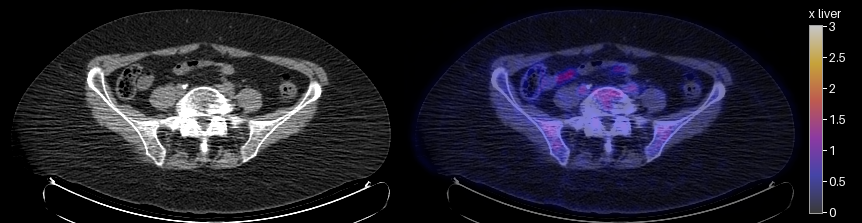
PET/CT with FDG, axial view; CT on the left, PET fused with CT on the right.
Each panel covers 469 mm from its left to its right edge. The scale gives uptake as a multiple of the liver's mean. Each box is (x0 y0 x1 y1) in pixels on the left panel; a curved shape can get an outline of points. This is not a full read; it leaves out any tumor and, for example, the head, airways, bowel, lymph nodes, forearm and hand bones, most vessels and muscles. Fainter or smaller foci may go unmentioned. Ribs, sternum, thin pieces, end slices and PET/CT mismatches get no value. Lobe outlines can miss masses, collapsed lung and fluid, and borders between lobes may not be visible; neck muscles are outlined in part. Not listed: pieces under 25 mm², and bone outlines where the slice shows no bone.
Pelvic level.
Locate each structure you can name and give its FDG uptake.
Structures:
- Left iliac artery: (225 82 233 88)
- Right iliac artery: (177 83 186 88)
- Left iliac vein: (216 84 233 95)
- Right iliac vein: (177 88 185 95)
- Left deep back muscles: (210 140 238 167); mean uptake 0.2 times the liver's
- Right deep back muscles: (167 138 199 168); mean uptake 0.3 times the liver's
- Right gluteus maximus: (138 156 144 161)
- Left gluteus medius: outline 310,103 316,105 316,110 306,125 271,146 263,146 279,127; mean uptake 0.3 times the liver's
- Right gluteus medius: outline 87,90 93,92 136,133 141,141 141,148 94,117 86,101; mean uptake 0.4 times the liver's
- Left psoas: (236 89 260 110); mean uptake 0.4 times the liver's
- Left iliacus: (260 109 286 119)
- Right psoas: (150 86 176 108); mean uptake 0.5 times the liver's
- Right iliacus: outline 114,101 140,111 144,114 144,118 137,118 127,114 121,110
- Left ilium: outline 314,82 320,88 318,97 277,126 260,144 255,155 244,161 241,150 249,139 253,122 275,120 293,110; mean uptake 0.7 times the liver's
- Right ilium: outline 95,67 101,70 104,88 120,110 134,120 156,122 155,135 164,149 161,165 156,164 146,153 136,130 91,88 87,78; mean uptake 0.7 times the liver's
- Sacrum: (157 112 198 132) and (208 117 225 131) and (231 117 242 126)
- Vertebra: (179 87 229 115) and (209 124 221 134) and (187 131 197 136); mean uptake 0.8 times the liver's